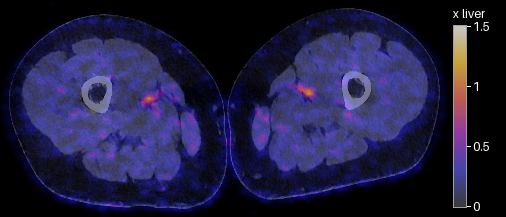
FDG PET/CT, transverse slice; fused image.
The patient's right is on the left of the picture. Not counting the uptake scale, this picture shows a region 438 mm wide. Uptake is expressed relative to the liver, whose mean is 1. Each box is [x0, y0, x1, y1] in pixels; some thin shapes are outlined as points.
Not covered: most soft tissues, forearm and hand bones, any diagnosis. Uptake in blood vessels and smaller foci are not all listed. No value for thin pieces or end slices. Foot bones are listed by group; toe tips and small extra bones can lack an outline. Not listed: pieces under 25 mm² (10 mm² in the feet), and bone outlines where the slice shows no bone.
The slice passes through the thighs.
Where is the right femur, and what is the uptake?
At [81, 75, 113, 112]; about 0.1 x liver.
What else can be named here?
Left femur: [341, 70, 371, 109]; about 0.1 x liver